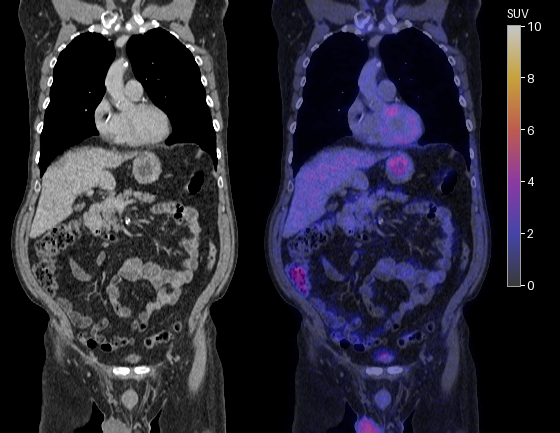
18F-FDG PET/CT, coronal slice; left: CT; right: fused PET/CT.
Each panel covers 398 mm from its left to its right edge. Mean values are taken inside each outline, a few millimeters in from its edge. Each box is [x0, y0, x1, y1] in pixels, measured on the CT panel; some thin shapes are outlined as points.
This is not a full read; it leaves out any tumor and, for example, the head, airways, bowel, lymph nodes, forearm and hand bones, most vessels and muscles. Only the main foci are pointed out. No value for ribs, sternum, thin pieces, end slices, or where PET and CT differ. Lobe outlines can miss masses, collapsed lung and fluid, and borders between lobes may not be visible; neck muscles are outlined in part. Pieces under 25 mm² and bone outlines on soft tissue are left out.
The plane lies in the middle of the trunk.
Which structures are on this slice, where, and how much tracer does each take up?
Urinary bladder: [126, 354, 139, 363]. Gallbladder at [73, 204, 81, 209]. Liver, [29, 148, 138, 237], SUVmean 2.2. Left lower lobe [165, 103, 216, 166]: SUVmean 0.2. Right lower lobe, outline 61,139 82,140 71,143 57,151 56,155 52,156 48,161 40,175 38,161 40,160 41,148, SUVmean 0.2. Right middle lobe, [40, 97, 101, 147], SUVmean 0.3. Left upper lobe, [126, 30, 205, 128], SUVmean 0.3. The right upper lobe is at [50, 34, 114, 100], SUVmean 0.3. Pancreas [102, 197, 119, 231] and [114, 187, 154, 203]: SUVmean 1.6. Stomach, [132, 152, 160, 183], SUVmean 2.7; within 1 cm of its outline or inside it: peak SUV 4.4 in this picture. Myocardium, outline 136,103 154,103 166,112 170,122 170,130 164,140 156,143 140,143 132,138 127,114 133,118 139,134 145,139 156,139 164,132 165,128 164,120 158,111 152,108 136,110 134,108, SUVmean 2.1. Right atrium [92, 97, 119, 141]: SUVmean 1.3. Left ventricle, [129, 107, 164, 138], SUVmean 2.0. Right ventricle [117, 112, 139, 145]: SUVmean 1.4. Aorta [104, 60, 130, 110]: SUVmean 1.7. Portal and splenic vein [110, 197, 133, 209] and [87, 189, 92, 194]: SUVmean 1.3. Main pulmonary artery, [124, 81, 142, 100], SUVmean 1.3. Left pubic bone near the pubic tubercle at [134, 367, 147, 374]. The right pubic bone near the pubic tubercle is at [113, 367, 128, 374]. The left clavicle is at [134, 15, 142, 25]. The right clavicle is at [101, 13, 115, 29], SUVmean 1.5. Sternum: [114, 24, 118, 29] and [126, 24, 130, 29]. Right ribs at [88, 28, 92, 31] and [71, 34, 78, 38] and [59, 45, 65, 51] and [50, 58, 56, 66] and [47, 77, 51, 85] and [43, 97, 49, 108] and [37, 122, 42, 132] and [35, 152, 39, 162] and [34, 180, 39, 190]. Left ribs: [153, 21, 157, 27] and [171, 32, 177, 38] and [186, 45, 192, 51] and [195, 56, 201, 65] and [200, 77, 206, 85] and [206, 97, 211, 106] and [212, 120, 218, 130] and [216, 148, 219, 158] and [217, 176, 222, 186].
A focus of increased uptake lies in the region below the hip bones, right of the midline, at [110, 424, 121, 432]; peak SUV 4.7 in this picture.
There is increased uptake outside the named organs at [41, 268, 48, 280] (peak SUV 4.6 in this picture).